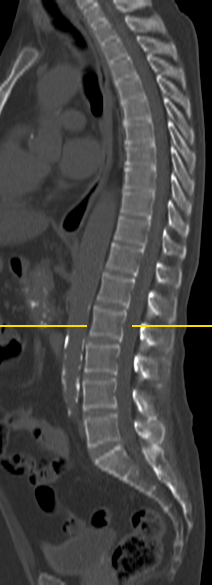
The yellow line on this side view shows where the following axial slice lies.
The slice is at L2.
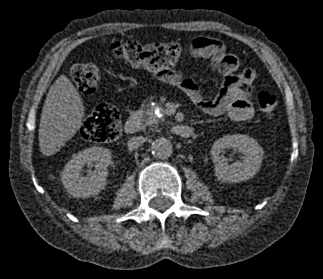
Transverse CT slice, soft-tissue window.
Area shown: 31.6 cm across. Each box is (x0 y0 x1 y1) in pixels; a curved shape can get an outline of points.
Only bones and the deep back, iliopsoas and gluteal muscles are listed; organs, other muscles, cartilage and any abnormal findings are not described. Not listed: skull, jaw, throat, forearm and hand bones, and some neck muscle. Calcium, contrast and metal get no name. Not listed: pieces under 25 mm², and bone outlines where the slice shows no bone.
L2 vertebra: outline 153,163 172,166 181,183 181,202 207,214 191,213 185,217 171,211 164,218 164,230 162,221 153,213 139,222 132,217 117,220 139,208 142,202 140,172. Left 11th rib: (291 141 296 159). The left 12th rib is at (256 201 265 208). Right 11th rib: (32 175 42 191). Right 12th rib at (66 214 76 220). Left deep back muscles at (171 214 241 250). The right deep back muscles are at (88 224 159 251). Left psoas at (185 169 210 202). Right psoas at (116 175 133 207).